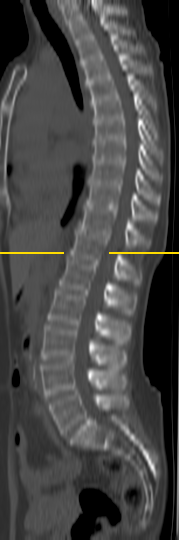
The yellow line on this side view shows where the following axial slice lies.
Level: T12.
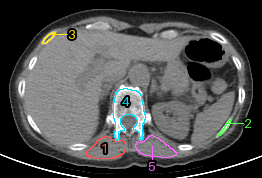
Transverse CT slice, soft-tissue window.
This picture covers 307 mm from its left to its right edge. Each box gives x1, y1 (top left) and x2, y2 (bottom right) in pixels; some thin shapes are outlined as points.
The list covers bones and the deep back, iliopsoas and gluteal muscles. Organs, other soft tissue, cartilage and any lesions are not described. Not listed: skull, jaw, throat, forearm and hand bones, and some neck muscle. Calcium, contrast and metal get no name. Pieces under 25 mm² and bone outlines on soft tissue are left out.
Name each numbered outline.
1: right paraspinal muscles
2: left rib 10
3: right rib 7
4: T12
5: left paraspinal muscles
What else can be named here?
Left rib 7: x1=220 y1=37 x2=225 y2=43
Left rib 8: x1=233 y1=57 x2=240 y2=68
Left rib 9: x1=239 y1=88 x2=244 y2=102
Left rib 11: x1=179 y1=145 x2=192 y2=149
Right rib 8: x1=29 y1=57 x2=36 y2=68
Right rib 9: x1=19 y1=81 x2=23 y2=95
Right rib 10: x1=28 y1=116 x2=39 y2=132
Right rib 11: x1=70 y1=145 x2=85 y2=149
Right rib 12: x1=107 y1=116 x2=111 y2=123